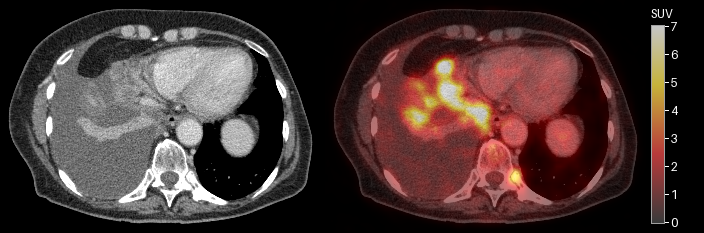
FDG PET/CT, axial view; left: CT; right: fused PET/CT.
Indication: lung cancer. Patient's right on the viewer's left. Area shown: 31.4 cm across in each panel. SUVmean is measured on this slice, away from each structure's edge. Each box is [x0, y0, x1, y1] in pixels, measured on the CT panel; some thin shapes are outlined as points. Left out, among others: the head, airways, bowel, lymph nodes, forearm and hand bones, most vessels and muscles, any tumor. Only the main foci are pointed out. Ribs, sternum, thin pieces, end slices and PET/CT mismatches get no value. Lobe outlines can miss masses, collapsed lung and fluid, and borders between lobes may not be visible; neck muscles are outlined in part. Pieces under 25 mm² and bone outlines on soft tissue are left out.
Lower chest and upper abdomen.
| Structure | Location | Uptake |
|---|---|---|
| liver | [86, 95, 97, 105] | - |
| lower lobe of the left lung | [193, 85, 282, 199] | mean SUV 0.7 |
| upper lobe of the left lung | [254, 51, 274, 87] | - |
| spleen | [223, 120, 253, 154] | - |
| heart muscle | outline 224,48 243,49 251,57 253,80 239,104 228,113 201,116 187,105 184,88 201,66 | mean SUV 1.6 |
| right atrium | [135, 69, 168, 96] | - |
| left ventricle | [200, 54, 248, 104] | mean SUV 1.6 |
| right ventricle | [152, 45, 223, 91] | mean SUV 1.5 |
| aorta | [177, 118, 202, 145] | mean SUV 2.1 |
| IVC | [141, 97, 157, 105] | - |
| left paraspinal muscles | [173, 195, 212, 213] | mean SUV 1.1 |
| right paraspinal muscles | [133, 194, 165, 210] | mean SUV 1.1 |
| vertebrae (parts of two levels) | [152, 140, 199, 201] and [161, 188, 182, 205] | mean SUV 2.5 |
| right ribs | [56, 49, 72, 64] and [47, 83, 54, 97] and [46, 117, 51, 134] and outline 149,169 153,177 143,196 131,201 120,202 122,197 141,184 and [60, 171, 80, 194] | - |
| left ribs | [247, 41, 266, 56] and [277, 80, 285, 97] and [283, 121, 288, 139] and [254, 169, 277, 196] and outline 189,171 200,186 223,200 225,204 217,204 201,198 187,178 | - |
An area of increased uptake lies in the lower chest or upper abdomen, right of the midline, covering [99, 58, 166, 133]; peak above the display maximum of SUV 7. Focal uptake in the lower chest or upper abdomen, right of the midline, at [80, 108, 103, 126]: SUV up to 6.9 here. Focal uptake at the edge of a left rib, at [184, 169, 195, 183]: SUV up to 5.3 here. Uptake next to a vertebra can come from degenerative change or muscle, though infection, inflammation or a tumor can look alike.